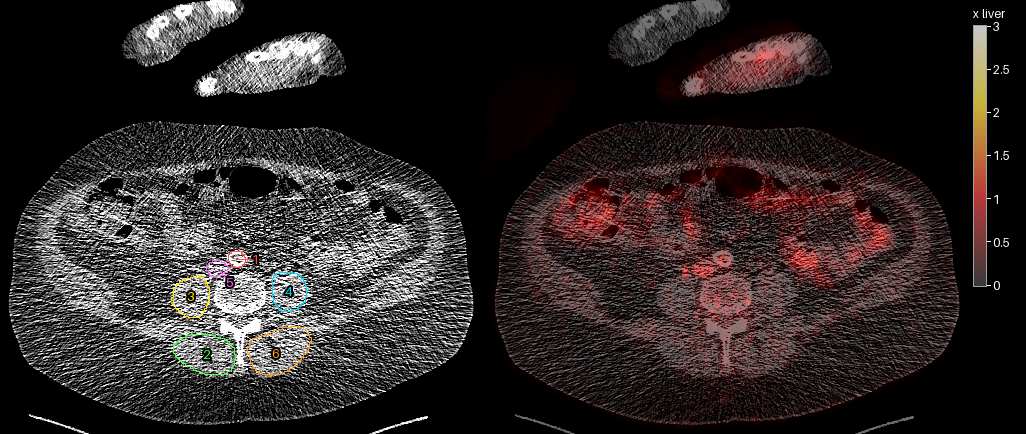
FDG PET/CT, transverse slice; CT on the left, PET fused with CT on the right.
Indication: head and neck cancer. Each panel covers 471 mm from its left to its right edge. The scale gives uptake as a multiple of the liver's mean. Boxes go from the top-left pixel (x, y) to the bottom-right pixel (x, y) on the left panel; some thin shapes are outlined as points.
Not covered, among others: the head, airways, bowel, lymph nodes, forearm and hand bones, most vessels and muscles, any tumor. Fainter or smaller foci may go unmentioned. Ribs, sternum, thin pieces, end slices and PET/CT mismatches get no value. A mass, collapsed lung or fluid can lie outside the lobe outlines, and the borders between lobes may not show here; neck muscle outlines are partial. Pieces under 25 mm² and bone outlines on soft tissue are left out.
Abdominal level.
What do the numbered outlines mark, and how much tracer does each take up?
1: aorta
2: right paraspinal muscles, about 0.2 x liver
3: right psoas muscle, about 0.2 x liver
4: left psoas muscle, about 0.2 x liver
5: IVC, about 0.8 x liver
6: left paraspinal muscles, about 0.2 x liver
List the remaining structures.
Vertebra: (214, 274) to (264, 314) and outline (253, 320) (258, 320) (260, 324) (256, 331) (245, 333) (241, 353) (243, 362) (239, 364) (238, 342) (231, 331) (221, 332) (221, 322) (240, 329); about 0.4 x liver